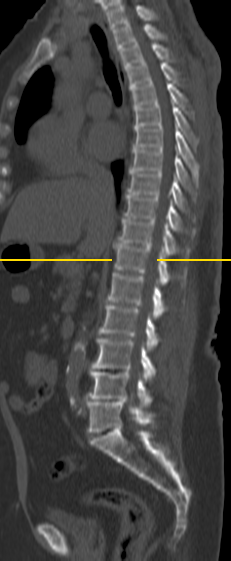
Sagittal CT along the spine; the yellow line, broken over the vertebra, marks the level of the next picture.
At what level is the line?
Level: T12.
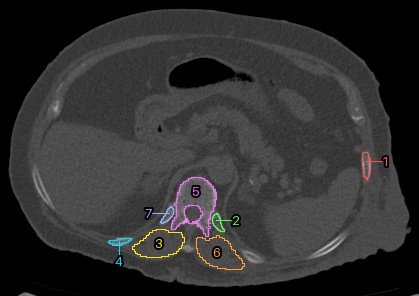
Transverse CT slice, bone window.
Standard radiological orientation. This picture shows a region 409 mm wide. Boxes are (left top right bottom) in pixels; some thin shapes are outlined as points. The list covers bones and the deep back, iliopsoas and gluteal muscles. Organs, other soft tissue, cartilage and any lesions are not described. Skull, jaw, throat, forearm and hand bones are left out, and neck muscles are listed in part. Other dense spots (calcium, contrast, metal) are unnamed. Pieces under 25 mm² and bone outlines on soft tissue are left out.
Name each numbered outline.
1: left 9th rib
2: left 12th rib
3: right deep back muscles
4: right 11th rib
5: T12 vertebra
6: left deep back muscles
7: right 12th rib
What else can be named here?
Part of T11: (183 246 191 251)
Left 10th rib: (309 232 347 257)
Left 11th rib: (242 250 264 262)
Right 9th rib: (48 109 54 116)
Right 10th rib: (32 164 53 208)